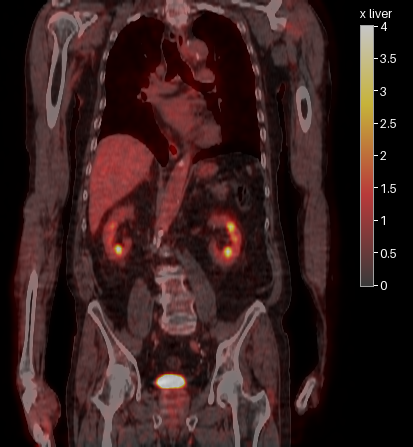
[18F]FDG PET/CT, coronal reformat; fused image.
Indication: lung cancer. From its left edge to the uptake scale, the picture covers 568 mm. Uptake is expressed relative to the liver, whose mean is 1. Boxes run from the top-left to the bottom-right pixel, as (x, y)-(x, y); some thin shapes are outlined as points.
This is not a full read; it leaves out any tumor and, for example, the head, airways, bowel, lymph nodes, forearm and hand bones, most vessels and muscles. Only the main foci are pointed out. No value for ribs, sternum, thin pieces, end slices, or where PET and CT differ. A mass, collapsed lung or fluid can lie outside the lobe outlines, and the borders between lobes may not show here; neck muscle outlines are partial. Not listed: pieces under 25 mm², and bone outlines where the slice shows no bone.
The plane lies in the middle of the trunk.
The left adrenal is at (190, 188)-(196, 196). Right adrenal: (141, 172)-(149, 183). Bladder (155, 375)-(187, 387): peak above the display maximum of 4 x liver. The left kidney is at (207, 216)-(241, 268), about 1.3 x liver. Right kidney, (103, 206)-(132, 258), about 1.4 x liver. Liver (89, 134)-(153, 233): here 1.0 times the whole liver's mean. Lower lobe of the left lung, (193, 91)-(260, 162), about 0.2 x liver. Lower lobe of the right lung (99, 109)-(167, 165): about 0.3 x liver. Middle lobe of the right lung, (104, 91)-(150, 112), about 0.3 x liver. The upper lobe of the left lung is at (193, 13)-(254, 99), about 0.3 x liver. The upper lobe of the right lung is at (104, 16)-(162, 93), about 0.3 x liver. Pancreas (210, 184)-(227, 199): about 0.4 x liver. Spleen at (248, 169)-(250, 174). Stomach with its contents, (194, 163)-(217, 177), about 0.8 x liver. Heart muscle: (198, 122)-(221, 146). Left atrium (159, 97)-(197, 133): about 0.8 x liver. Aorta outline (184, 153) (189, 153) (190, 162) (185, 175) (182, 193) (176, 206) (176, 212) (167, 230) (163, 230) (160, 234) (156, 252) (152, 252) (151, 244) (154, 240) (155, 225) (157, 224) (165, 196) (169, 175) (174, 171) and (187, 41)-(207, 58): about 0.8 x liver. Portal or splenic vein at (206, 184)-(209, 187). Pulmonary artery, (149, 81)-(174, 93) and (197, 72)-(214, 83), about 0.7 x liver. The left gluteus medius is at (249, 316)-(275, 387), about 0.3 x liver. Right gluteus medius (75, 316)-(96, 393): about 0.3 x liver. The left gluteus minimus is at (238, 338)-(253, 387), about 0.3 x liver. The right gluteus minimus is at (91, 328)-(108, 387), about 0.4 x liver. Left psoas muscle, (180, 253)-(215, 321), about 0.2 x liver. Left iliopsoas muscle, (216, 319)-(241, 343), about 0.3 x liver. Right iliopsoas muscle (109, 284)-(152, 355): about 0.3 x liver. The left iliac bone and acetabulum are at outline (257, 300) (264, 306) (264, 312) (257, 315) (255, 321) (248, 328) (245, 337) (241, 341) (237, 356) (242, 383) (224, 383) (223, 387) (218, 388) (217, 396) (222, 405) (219, 405) (215, 399) (213, 402) (209, 402) (210, 384) (216, 371) (218, 347) (223, 341) (229, 341) (230, 338) (233, 338) (234, 334) (240, 330) (248, 309), about 0.3 x liver. The left ischiopubic ramus is at (186, 416)-(197, 430). Right iliac bone and acetabulum, outline (92, 300) (97, 300) (104, 321) (116, 340) (120, 341) (132, 358) (135, 359) (140, 384) (139, 399) (137, 399) (136, 391) (133, 390) (132, 384) (128, 383) (125, 377) (107, 374) (109, 365) (108, 347) (99, 325) (88, 312) (89, 303), about 0.3 x liver. The right ischiopubic ramus is at (152, 416)-(161, 427). Sacrum, (163, 322)-(195, 333), about 0.5 x liver. Left femur, (217, 378)-(269, 446), about 0.1 x liver. The right femur is at (93, 372)-(134, 446), about 0.2 x liver. Left humerus (297, 88)-(310, 130): about 0.2 x liver. Right humerus, (46, 9)-(78, 127), about 0.2 x liver. Left scapula (244, 0)-(285, 30): about 0.3 x liver. The right scapula is at outline (53, 0) (72, 0) (80, 9) (85, 9) (86, 13) (99, 13) (99, 15) (95, 21) (87, 25) (79, 37) (79, 28) (74, 16) (69, 15) (68, 12) (60, 12) (60, 9) (55, 8) (53, 5), about 0.3 x liver. Vertebrae (parts of six levels), (166, 0)-(182, 5) and (166, 3)-(186, 21) and (171, 22)-(185, 27) and (159, 269)-(174, 274) and (156, 275)-(185, 299) and (163, 297)-(195, 321), about 0.5 x liver. Right ribs: (127, 13)-(138, 21) and (110, 31)-(116, 40) and (103, 53)-(108, 58) and (100, 72)-(104, 83) and (99, 100)-(105, 108) and (94, 119)-(100, 127) and (91, 138)-(96, 149) and (86, 163)-(91, 174) and (83, 191)-(86, 199) and (82, 219)-(85, 230). Left ribs at (190, 3)-(223, 15) and (238, 22)-(245, 30) and (247, 44)-(252, 52) and (252, 66)-(258, 74) and (256, 88)-(260, 99) and (257, 113)-(262, 121) and (260, 128)-(265, 140) and (261, 153)-(265, 168) and (265, 188)-(268, 196) and (265, 219)-(268, 227).
On PET there is increased uptake at (224, 247)-(231, 255), (228, 222)-(233, 230) and (233, 238)-(235, 240), in or next to the left kidney (brightest of these: peak above the display maximum of 4 x liver). Increased uptake in or close to the right kidney lies at (114, 244)-(121, 252); peak above the display maximum of 4 x liver.